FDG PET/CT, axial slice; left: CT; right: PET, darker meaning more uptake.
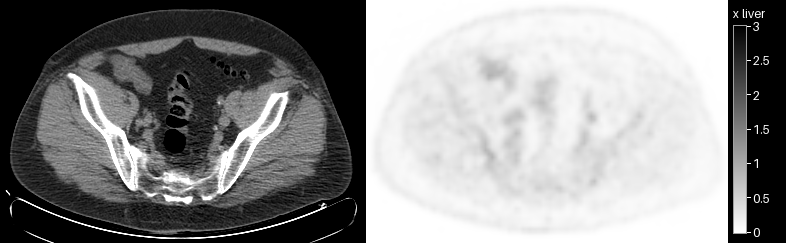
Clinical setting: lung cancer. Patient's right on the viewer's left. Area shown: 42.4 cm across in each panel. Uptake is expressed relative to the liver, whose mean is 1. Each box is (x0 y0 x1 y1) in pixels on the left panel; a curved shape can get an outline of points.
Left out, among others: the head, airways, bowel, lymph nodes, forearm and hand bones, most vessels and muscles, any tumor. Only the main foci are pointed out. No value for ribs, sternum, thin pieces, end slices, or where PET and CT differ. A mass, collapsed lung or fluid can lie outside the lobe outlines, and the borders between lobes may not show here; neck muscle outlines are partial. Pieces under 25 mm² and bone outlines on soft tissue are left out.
Pelvic level.
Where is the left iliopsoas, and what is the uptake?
At (223 78 289 128); mean uptake 0.2 times the liver's.
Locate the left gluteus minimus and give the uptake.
Outline 295,96 307,101 279,135 262,143 262,139 279,123 290,100; mean uptake 0.3 times the liver's.
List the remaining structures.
Sacrum: (130 147 226 203); mean uptake 0.4 times the liver's
Right iliopsoas: (82 72 137 127); mean uptake 0.3 times the liver's
Right iliac vein: (143 116 151 125)
Right iliac artery: (136 118 142 125)
Right gluteus maximus: (44 148 129 201); mean uptake 0.3 times the liver's
Left iliac vein: (218 115 229 128)
Left ilium: outline 286,92 286,103 277,125 255,145 238,176 221,192 220,182 227,152 238,135 259,118 272,95; mean uptake 0.4 times the liver's
Right gluteus minimus: outline 62,83 70,86 81,111 101,139 95,138 75,123 61,95; mean uptake 0.3 times the liver's
Right gluteus medius: (38 89 110 163); mean uptake 0.3 times the liver's
Right ilium: outline 70,73 94,91 103,114 123,132 130,147 128,153 134,171 131,189 121,178 105,138 85,117 75,85 67,76; mean uptake 0.5 times the liver's
Left iliac artery: (217 97 222 104)
Left gluteus medius: (254 100 322 163); mean uptake 0.2 times the liver's
Left gluteus maximus: (224 160 311 204); mean uptake 0.2 times the liver's